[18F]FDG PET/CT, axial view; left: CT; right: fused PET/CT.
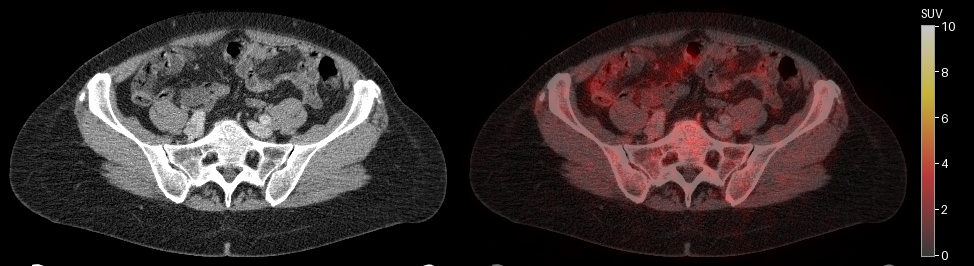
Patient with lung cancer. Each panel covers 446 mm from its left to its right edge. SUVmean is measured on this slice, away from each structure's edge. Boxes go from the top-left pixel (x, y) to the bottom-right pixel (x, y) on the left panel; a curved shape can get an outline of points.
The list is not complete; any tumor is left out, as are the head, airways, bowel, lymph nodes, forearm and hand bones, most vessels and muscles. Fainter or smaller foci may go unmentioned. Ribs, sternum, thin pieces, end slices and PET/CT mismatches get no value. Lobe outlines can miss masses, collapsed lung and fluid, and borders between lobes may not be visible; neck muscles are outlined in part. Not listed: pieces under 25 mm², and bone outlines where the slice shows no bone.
The slice passes through the pelvis.
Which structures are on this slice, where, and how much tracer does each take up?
[{"structure": "left iliac artery", "location": "(261, 115) to (270, 124)"}, {"structure": "right iliac artery", "location": "(190, 110) to (204, 123)"}, {"structure": "left iliac vein", "location": "(249, 121) to (272, 137)", "uptake": "SUVmean 1.2"}, {"structure": "right iliac vein", "location": "(185, 124) to (201, 136)"}, {"structure": "left deep back muscles", "location": "(233, 190) to (261, 210)", "uptake": "SUVmean 0.8"}, {"structure": "right deep back muscles", "location": "(190, 187) to (221, 210)", "uptake": "SUVmean 0.8"}, {"structure": "left gluteus maximus", "location": "(289, 167) to (366, 206)", "uptake": "SUVmean 1.1"}, {"structure": "right gluteus maximus", "location": "(99, 164) to (157, 198)", "uptake": "SUVmean 1.1"}, {"structure": "left gluteus medius", "location": "outline (378, 107) (385, 124) (368, 153) (351, 163) (304, 178) (307, 167) (319, 151) (360, 127)", "uptake": "SUVmean 1.1"}, {"structure": "right gluteus medius", "location": "outline (79, 110) (88, 111) (129, 142) (148, 162) (151, 176) (139, 175) (93, 149) (79, 130) (76, 120)", "uptake": "SUVmean 1.0"}, {"structure": "left psoas", "location": "(269, 99) to (305, 132)", "uptake": "SUVmean 1.4"}, {"structure": "left iliacus", "location": "outline (349, 94) (352, 103) (342, 123) (315, 140) (296, 140) (296, 136) (325, 121) (342, 107)", "uptake": "SUVmean 1.3"}, {"structure": "right psoas", "location": "(150, 99) to (186, 130)", "uptake": "SUVmean 1.2"}, {"structure": "right iliacus", "location": "outline (113, 104) (125, 116) (134, 117) (145, 128) (165, 137) (163, 141) (152, 143) (136, 135) (119, 120)", "uptake": "SUVmean 0.9"}, {"structure": "left ilium", "location": "outline (358, 79) (374, 82) (378, 88) (368, 115) (319, 147) (309, 157) (291, 192) (272, 206) (266, 200) (272, 174) (286, 166) (295, 145) (314, 144) (346, 120) (355, 95) (353, 84)", "uptake": "SUVmean 1.6"}, {"structure": "right ilium", "location": "outline (98, 73) (111, 74) (109, 101) (118, 121) (145, 144) (161, 145) (169, 166) (185, 174) (189, 187) (183, 201) (176, 203) (162, 192) (149, 159) (134, 140) (105, 123) (90, 109) (89, 82)", "uptake": "SUVmean 1.6"}, {"structure": "sacrum", "location": "(164, 121) to (291, 203)", "uptake": "SUVmean 2.1"}]